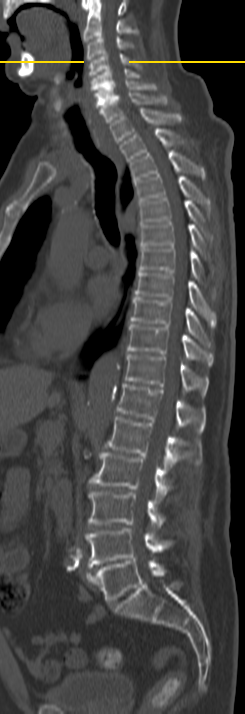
Sagittal CT along the spine; the yellow line, broken over the vertebra, marks the level of the next picture.
The slice is at C4.
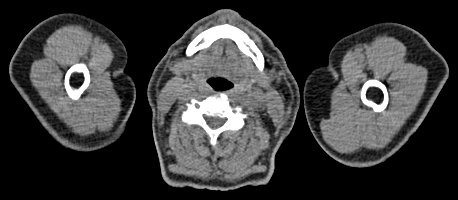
Axial CT, soft-tissue window.
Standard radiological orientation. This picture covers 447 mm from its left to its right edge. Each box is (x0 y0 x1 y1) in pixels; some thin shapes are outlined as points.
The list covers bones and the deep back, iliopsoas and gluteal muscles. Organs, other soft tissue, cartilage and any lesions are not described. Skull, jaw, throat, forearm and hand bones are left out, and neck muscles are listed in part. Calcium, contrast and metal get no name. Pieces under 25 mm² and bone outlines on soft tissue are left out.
| Structure | Location |
|---|---|
| C4 vertebra | (183 94 245 144) |
| left humerus | (361 79 387 111) |
| right humerus | (65 63 89 98) |